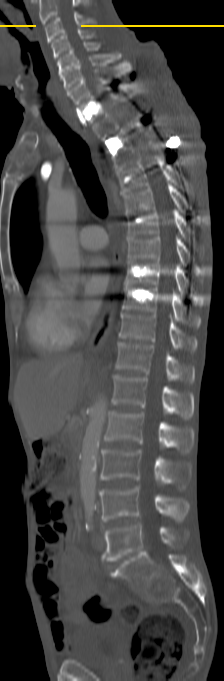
Sagittal CT along the spine; the yellow line, broken over the vertebra, marks the level of the next picture.
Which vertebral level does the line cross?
The line runs through the body of C3.
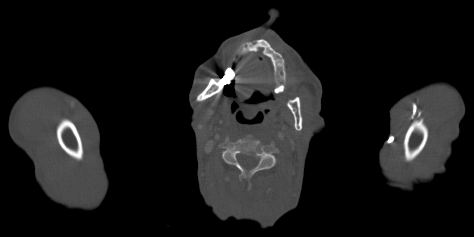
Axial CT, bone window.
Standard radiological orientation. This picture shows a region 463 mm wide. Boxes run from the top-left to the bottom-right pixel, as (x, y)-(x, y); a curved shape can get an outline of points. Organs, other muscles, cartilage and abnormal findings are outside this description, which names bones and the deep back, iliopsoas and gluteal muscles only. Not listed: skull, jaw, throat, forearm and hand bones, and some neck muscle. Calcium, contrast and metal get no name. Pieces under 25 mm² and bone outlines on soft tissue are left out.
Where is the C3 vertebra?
At (219, 138)-(278, 180).
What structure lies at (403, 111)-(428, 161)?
Left humerus.
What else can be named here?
Right humerus: (56, 117)-(83, 160)